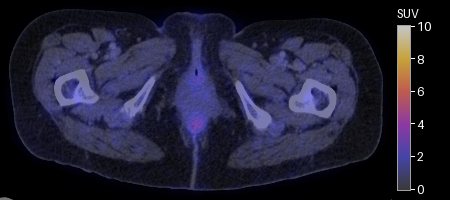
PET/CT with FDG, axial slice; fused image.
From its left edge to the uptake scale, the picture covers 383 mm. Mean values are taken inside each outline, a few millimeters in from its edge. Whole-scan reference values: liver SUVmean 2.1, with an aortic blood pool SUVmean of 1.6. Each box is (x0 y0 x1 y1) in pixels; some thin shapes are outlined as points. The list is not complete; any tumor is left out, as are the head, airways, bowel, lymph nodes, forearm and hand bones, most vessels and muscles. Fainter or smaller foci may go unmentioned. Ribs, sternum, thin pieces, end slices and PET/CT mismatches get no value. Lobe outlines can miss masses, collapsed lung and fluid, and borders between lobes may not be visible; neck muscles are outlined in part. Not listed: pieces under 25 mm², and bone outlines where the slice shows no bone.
Pelvic level.
Left gluteus maximus (232 126 336 168): SUVmean 0.6. Right gluteus maximus (58 117 159 160): SUVmean 0.7. Left inferior pubic (ischiopubic) ramus and ischium, outline 235,81 242,84 255,106 268,113 271,120 265,128 257,128 247,117 235,88, SUVmean 1.3. The right inferior pubic (ischiopubic) ramus and ischium are at outline 152,77 154,82 142,104 142,109 135,112 134,116 127,116 121,111 124,103 136,97. Left femur (289 79 336 117): SUVmean 1.3. The right femur is at (54 69 97 105), SUVmean 1.2.